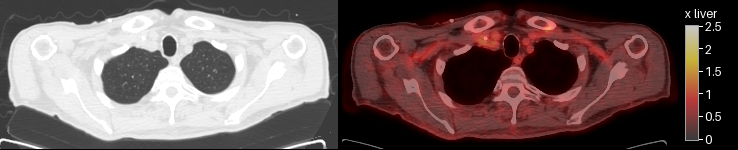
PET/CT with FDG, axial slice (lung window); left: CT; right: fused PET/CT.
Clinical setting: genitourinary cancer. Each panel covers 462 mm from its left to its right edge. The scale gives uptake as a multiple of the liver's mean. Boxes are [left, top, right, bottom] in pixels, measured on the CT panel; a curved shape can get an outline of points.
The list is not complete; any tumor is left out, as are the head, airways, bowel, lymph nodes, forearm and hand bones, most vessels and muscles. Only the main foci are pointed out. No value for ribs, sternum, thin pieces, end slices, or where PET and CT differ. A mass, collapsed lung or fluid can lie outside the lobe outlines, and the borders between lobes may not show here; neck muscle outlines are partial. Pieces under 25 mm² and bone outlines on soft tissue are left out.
Level of the thoracic inlet.
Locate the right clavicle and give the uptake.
At [122, 16, 151, 31]; about 0.6 x liver.
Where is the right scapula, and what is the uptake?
Outline 69,78 74,81 84,107 97,119 102,120 111,132 108,132 101,123 85,110 73,92 65,91 62,79; about 0.3 x liver.
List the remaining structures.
Left ribs: [212, 41, 225, 49] and [235, 57, 243, 70] and [183, 82, 208, 95] and [211, 87, 237, 101]
Left paraspinal muscles: [177, 100, 198, 119]; about 0.5 x liver
Right humerus: [31, 35, 56, 59]; about 0.4 x liver
Upper lobe of the right lung: [102, 48, 166, 103]; about 0.1 x liver
Upper lobe of the left lung: [180, 42, 233, 93]; about 0.1 x liver
Left scapula: outline 277,61 283,63 282,75 269,83 264,92 241,113 236,123 226,123 225,121 232,113 253,100 263,90 267,74; about 0.4 x liver
Right ribs: [112, 46, 129, 54] and [95, 60, 102, 74] and [153, 81, 159, 90] and [98, 93, 111, 106]
Vertebrae (parts of two levels): [158, 66, 183, 81] and outline 161,84 179,84 184,91 196,97 196,101 182,97 177,100 173,110 173,122 169,121 171,109 164,99 150,101 159,93; about 0.5 x liver
Right paraspinal muscles: [144, 102, 168, 120]; about 0.5 x liver
Left humerus: [283, 35, 305, 58]; about 0.4 x liver
Left clavicle: [185, 16, 213, 29]; about 0.7 x liver